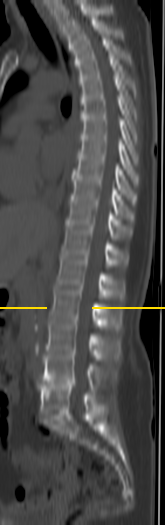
The yellow line on this side view shows where the following axial slice lies.
The line crosses the L2 vertebral body.
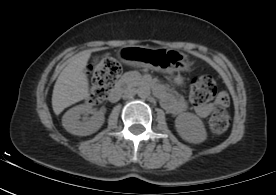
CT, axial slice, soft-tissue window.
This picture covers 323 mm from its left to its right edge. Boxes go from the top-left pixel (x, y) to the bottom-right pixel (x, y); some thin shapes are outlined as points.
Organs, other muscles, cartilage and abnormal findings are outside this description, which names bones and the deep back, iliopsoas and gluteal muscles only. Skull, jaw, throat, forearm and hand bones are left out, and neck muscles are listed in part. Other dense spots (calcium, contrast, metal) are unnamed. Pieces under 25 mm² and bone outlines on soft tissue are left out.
Labeled structures:
- L2 vertebra: outline (133, 101) (140, 101) (149, 107) (150, 130) (165, 135) (140, 139) (134, 159) (134, 142) (115, 134) (125, 127) (121, 116) (123, 108)
- Left deep back muscles: (140, 139) to (186, 168)
- Right deep back muscles: (82, 139) to (132, 164)
- Left psoas: (155, 109) to (166, 130)
- Right psoas: (108, 107) to (118, 127)